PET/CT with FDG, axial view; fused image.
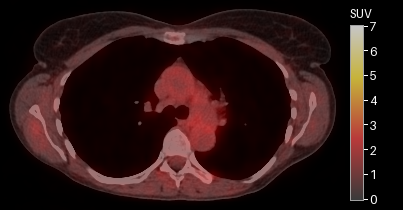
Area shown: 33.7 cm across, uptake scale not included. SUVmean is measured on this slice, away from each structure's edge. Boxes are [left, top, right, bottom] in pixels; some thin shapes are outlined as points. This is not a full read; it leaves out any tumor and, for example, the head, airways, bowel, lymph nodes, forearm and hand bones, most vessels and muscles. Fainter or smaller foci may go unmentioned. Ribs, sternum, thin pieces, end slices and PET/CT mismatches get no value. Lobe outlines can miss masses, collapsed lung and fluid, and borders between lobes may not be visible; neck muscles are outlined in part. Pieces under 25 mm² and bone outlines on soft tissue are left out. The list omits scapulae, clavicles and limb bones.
Chest.
Anatomy and uptake:
Left lower lobe: [195, 136, 277, 178]; SUVmean 0.4
Right lower lobe: [72, 119, 175, 176]; SUVmean 0.3
Left upper lobe: [181, 38, 289, 146]; SUVmean 0.3
Right upper lobe: [59, 38, 180, 143]; SUVmean 0.3
Aorta: [164, 65, 194, 97] and [189, 122, 215, 150]; SUVmean 1.8
Pulmonary artery: [196, 93, 214, 115]
Left deep back muscles: [183, 176, 212, 194]; SUVmean 1.2
Right deep back muscles: [146, 175, 174, 192]; SUVmean 1.2
Sternum: [163, 32, 187, 44]
Vertebrae (parts of two levels): [162, 130, 190, 157] and [161, 163, 173, 172] and [179, 163, 210, 183] and [170, 175, 183, 185]
Right ribs: [61, 73, 69, 84] and [53, 99, 58, 110] and [56, 121, 62, 135] and [66, 141, 74, 157] and outline 160,153 163,156 161,163 140,181 106,183 98,180 89,170 107,178 128,178 147,169 157,160
Left ribs: [277, 62, 288, 77] and [289, 90, 296, 100] and [290, 108, 296, 118] and [284, 127, 291, 141] and [190, 153, 213, 180] and [244, 158, 274, 181]